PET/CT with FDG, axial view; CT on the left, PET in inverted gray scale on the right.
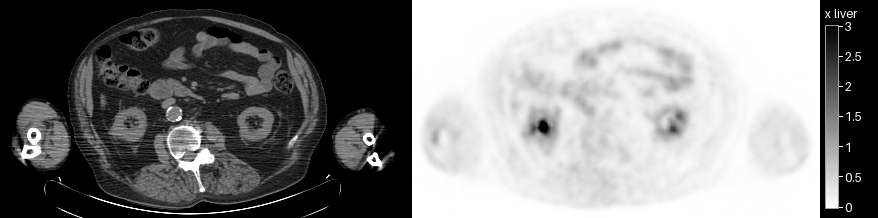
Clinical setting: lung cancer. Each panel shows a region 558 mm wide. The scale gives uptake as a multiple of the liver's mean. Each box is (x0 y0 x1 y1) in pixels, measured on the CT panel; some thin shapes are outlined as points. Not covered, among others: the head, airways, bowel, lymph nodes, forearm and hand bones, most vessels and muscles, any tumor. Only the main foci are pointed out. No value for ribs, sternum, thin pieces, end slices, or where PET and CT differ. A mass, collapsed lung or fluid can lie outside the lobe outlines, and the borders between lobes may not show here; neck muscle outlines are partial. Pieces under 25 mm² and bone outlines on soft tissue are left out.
Abdominal level.
| Structure | Location | Uptake |
|---|---|---|
| left kidney | (237 107 274 140) | mean uptake 1.2 times the liver's |
| right kidney | (111 107 146 141) | mean uptake 1.3 times the liver's |
| liver | (100 95 105 106) | - |
| pancreas | (169 79 176 84) | - |
| aorta | (166 106 181 121) | mean uptake 0.7 times the liver's |
| inferior vena cava | (162 98 174 108) | - |
| left deep back muscles | (203 158 256 193) | mean uptake 0.3 times the liver's |
| right deep back muscles | (137 175 196 200) | mean uptake 0.4 times the liver's |
| left psoas | (205 124 222 148) | mean uptake 0.2 times the liver's |
| right psoas | (154 136 169 168) | mean uptake 0.3 times the liver's |
| vertebrae (parts of two levels) | (167 126 199 158) and outline 203,150 207,150 211,155 209,156 210,162 200,163 197,167 199,179 204,189 200,191 194,172 191,169 184,169 179,164 180,162 192,162 and (210 156 213 161) | mean uptake 0.5 times the liver's |
| left rib | (289 136 297 146) | - |
On PET there is increased uptake at (259 127 263 131), in or next to the left kidney (peak uptake 2.3 times the liver's mean). Increased uptake in or close to the right kidney lies at (125 120 137 134); peak above 3 times the liver's mean, the top of the scale.